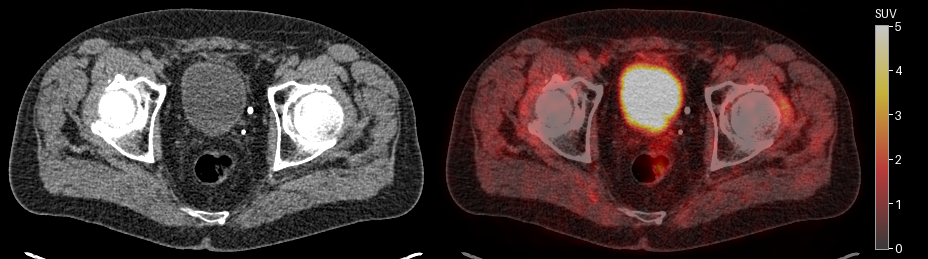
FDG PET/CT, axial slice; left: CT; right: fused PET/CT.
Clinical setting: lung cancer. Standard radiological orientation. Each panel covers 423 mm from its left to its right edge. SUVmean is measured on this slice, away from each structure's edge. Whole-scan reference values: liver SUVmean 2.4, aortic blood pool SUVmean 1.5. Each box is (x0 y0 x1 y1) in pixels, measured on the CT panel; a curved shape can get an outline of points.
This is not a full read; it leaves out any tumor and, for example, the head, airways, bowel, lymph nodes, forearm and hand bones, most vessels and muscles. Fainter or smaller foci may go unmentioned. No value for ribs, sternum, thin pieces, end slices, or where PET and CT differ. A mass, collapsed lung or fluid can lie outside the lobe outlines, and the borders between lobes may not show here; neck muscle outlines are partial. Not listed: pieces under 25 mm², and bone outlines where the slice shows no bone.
Pelvic level.
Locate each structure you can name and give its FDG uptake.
| Structure | Location | Uptake |
|---|---|---|
| urinary bladder | (182 63 245 133) | peak above SUV 5, the top of the scale |
| left external iliac or femoral artery | (288 55 299 65) | - |
| right external iliac or femoral artery | (140 49 151 59) | - |
| left external iliac or femoral vein | (276 63 287 76) | - |
| right external iliac or femoral vein | (151 58 162 73) | - |
| left gluteus maximus | (242 161 390 224) | SUVmean 0.7 |
| right gluteus maximus | (42 154 184 224) | SUVmean 0.7 |
| left gluteus medius | (351 111 388 164) | SUVmean 0.9 |
| right gluteus medius | (35 80 73 151) | SUVmean 0.9 |
| left gluteus minimus | outline 362,94 367,95 367,116 355,137 342,148 343,141 353,127 359,111 359,98 | - |
| right gluteus minimus | outline 79,81 79,111 90,130 104,140 105,147 83,139 66,110 69,95 | SUVmean 1.0 |
| left iliopsoas | (289 55 338 82) | SUVmean 0.9 |
| right iliopsoas | (97 46 148 74) | SUVmean 0.8 |
| left hip bone around the acetabulum | (268 81 335 170) | SUVmean 0.5 |
| right ilium and acetabulum | (97 74 165 162) | SUVmean 0.5 |
| coccyx or lowest sacrum | (182 208 227 222) | - |
| left femur | (293 91 344 141) | SUVmean 0.5 |
| right femur | (92 90 135 126) | SUVmean 0.6 |